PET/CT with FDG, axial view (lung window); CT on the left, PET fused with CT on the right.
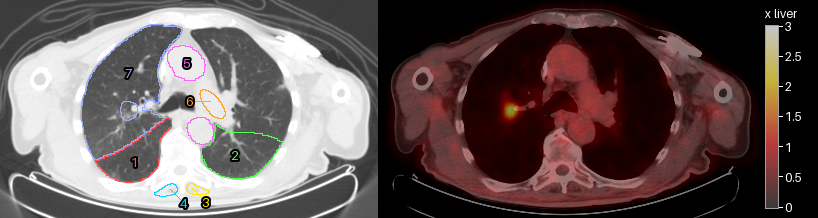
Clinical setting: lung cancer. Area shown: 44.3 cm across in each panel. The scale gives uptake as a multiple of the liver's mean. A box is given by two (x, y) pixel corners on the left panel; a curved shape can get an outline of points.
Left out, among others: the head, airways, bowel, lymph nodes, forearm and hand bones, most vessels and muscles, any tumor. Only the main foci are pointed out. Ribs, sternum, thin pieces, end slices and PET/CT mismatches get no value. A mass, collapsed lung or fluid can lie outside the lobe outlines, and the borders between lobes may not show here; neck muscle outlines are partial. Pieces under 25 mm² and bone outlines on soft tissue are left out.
Thoracic level.
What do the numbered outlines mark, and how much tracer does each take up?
1: right lower lobe, mean uptake 0.2 times the liver's
2: left lower lobe, mean uptake 0.2 times the liver's
3: left deep back muscles
4: right deep back muscles
5: aorta, mean uptake 0.8 times the liver's
6: pulmonary artery
7: right upper lobe, mean uptake 0.3 times the liver's
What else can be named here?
Left upper lobe: (191, 27)-(292, 140); mean uptake 0.2 times the liver's
Left humerus: (332, 81)-(349, 102); mean uptake 0.2 times the liver's
Right humerus: (31, 67)-(50, 89); mean uptake 0.3 times the liver's
Sternum: (179, 15)-(206, 27)
Vertebrae (parts of two levels): (163, 135)-(195, 160) and outline (175, 161) (189, 162) (192, 170) (205, 177) (210, 185) (206, 187) (188, 179) (169, 181) (152, 189) (153, 182) (168, 171) (169, 162) and (179, 181)-(184, 192); mean uptake 0.7 times the liver's
Right ribs: (98, 45)-(113, 60) and (76, 87)-(83, 101) and (74, 121)-(81, 134) and (81, 149)-(91, 162) and outline (161, 159) (166, 162) (166, 170) (146, 189) (137, 187) (113, 191) (100, 180) (109, 179) (125, 184) (142, 182) (155, 173)
Left ribs: (230, 20)-(245, 28) and (278, 62)-(288, 76) and (292, 92)-(298, 106) and (288, 121)-(296, 133) and (274, 149)-(285, 163) and outline (198, 157) (206, 169) (219, 177) (233, 181) (252, 178) (261, 180) (252, 187) (217, 187) (212, 180) (194, 168) (194, 161)
A focus of increased uptake lies in the right lung field, in or next to the right upper lobe, at (122, 103)-(135, 118); peak uptake 2.7 times the liver's mean.